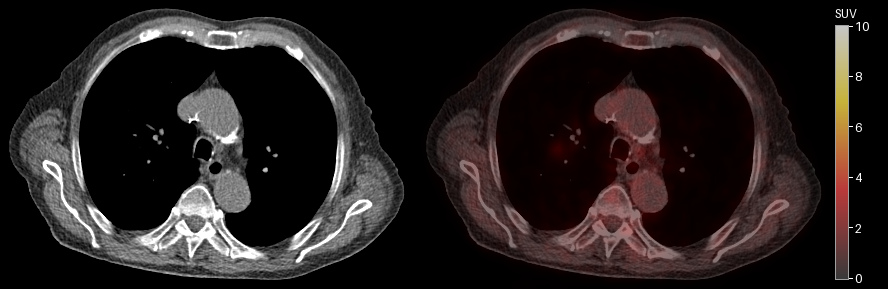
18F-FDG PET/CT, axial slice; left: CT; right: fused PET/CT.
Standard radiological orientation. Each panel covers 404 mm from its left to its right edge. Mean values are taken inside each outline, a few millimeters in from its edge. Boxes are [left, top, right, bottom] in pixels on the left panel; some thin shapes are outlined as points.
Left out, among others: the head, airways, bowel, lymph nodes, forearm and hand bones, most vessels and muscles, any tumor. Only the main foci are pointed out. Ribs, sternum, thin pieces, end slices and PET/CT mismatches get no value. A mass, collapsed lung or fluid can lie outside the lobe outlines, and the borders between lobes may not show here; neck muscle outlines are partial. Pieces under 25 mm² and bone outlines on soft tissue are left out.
The slice passes through the chest.
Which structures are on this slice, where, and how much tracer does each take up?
Left lower lobe [227, 197, 299, 245]: SUVmean 0.3. Right lower lobe [112, 195, 179, 228]: SUVmean 0.5. Left upper lobe [217, 47, 336, 228]: SUVmean 0.2. Right upper lobe, [80, 38, 221, 220], SUVmean 0.3. The aorta is at [197, 89, 237, 136] and [214, 172, 250, 213], SUVmean 1.1. Left deep back muscles, [197, 244, 228, 265], SUVmean 1.0. Right deep back muscles, [162, 241, 187, 259], SUVmean 0.7. The left scapula is at outline 362,199 370,201 370,207 351,215 332,238 312,248 297,260 304,249 321,242 335,232 343,223 349,208. The right scapula is at outline 45,160 59,167 64,198 91,229 96,246 92,243 88,229 66,207 61,196 60,183 43,167. The sternum is at [203, 31, 240, 48]. The vertebrae (parts of two levels) are at [178, 186, 216, 217] and [175, 221, 191, 234] and outline 206,223 210,223 214,230 214,236 228,247 227,254 215,248 207,237 197,234 and [160, 234, 179, 246] and [186, 237, 205, 256], SUVmean 1.4. Right ribs at [86, 37, 145, 89] and [72, 141, 82, 188] and [89, 207, 111, 233] and outline 172,211 177,211 177,218 156,242 156,248 143,244 141,238 159,228. Left ribs at outline 288,49 297,49 302,53 306,62 316,70 319,77 324,81 333,99 315,79 314,75 296,57 289,54 and [331, 141, 342, 197] and outline 220,215 228,232 261,256 232,256 230,245 215,225 and outline 315,220 319,222 310,236 301,245 289,249 295,235.